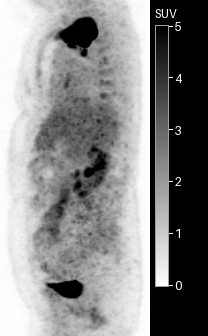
FDG PET maximum intensity projection (MIP), lateral view, front of the body on the left, shoulders to thighs, in inverted gray scale.
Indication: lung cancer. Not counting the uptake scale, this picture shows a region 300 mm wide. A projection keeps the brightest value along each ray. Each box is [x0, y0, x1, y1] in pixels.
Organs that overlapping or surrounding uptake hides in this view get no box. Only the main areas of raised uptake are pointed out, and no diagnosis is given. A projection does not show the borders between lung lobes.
Heart [44, 67, 93, 111]: peak SUV 4.0 in this picture. Liver, [25, 93, 120, 176], projected value about SUV 2.9. Urinary bladder [44, 278, 84, 299]: peak above SUV 5, the top of the scale. The kidney region is at [62, 134, 114, 201], peak above SUV 5, the top of the scale.
An area of increased uptake lies at the level of the chest, covering [54, 16, 97, 57]; peak above SUV 5, the top of the scale.
Further areas of uptake project over the abdomen or pelvis at [56, 193, 67, 206] and [55, 206, 63, 218]; highest among them: peak SUV 4.9 in this picture.